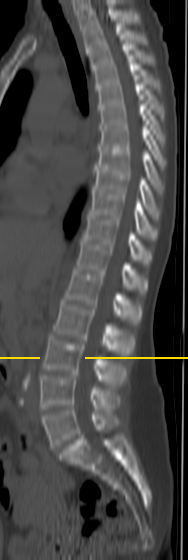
Sagittal CT along the spine; the yellow line, broken over the vertebra, marks the level of the next picture.
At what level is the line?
Level: L3.
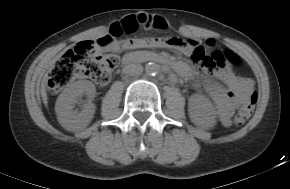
Transverse CT slice, soft-tissue window.
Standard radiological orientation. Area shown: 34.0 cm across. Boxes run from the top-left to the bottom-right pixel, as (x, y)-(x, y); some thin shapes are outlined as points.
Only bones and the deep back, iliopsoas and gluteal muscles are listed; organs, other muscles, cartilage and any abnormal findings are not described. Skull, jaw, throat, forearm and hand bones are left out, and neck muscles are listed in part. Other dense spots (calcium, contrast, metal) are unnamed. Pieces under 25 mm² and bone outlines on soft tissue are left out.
Labeled structures:
- L3 vertebra: outline (140, 80) (150, 82) (156, 87) (161, 112) (180, 125) (166, 123) (160, 132) (153, 121) (148, 121) (142, 132) (136, 122) (130, 121) (124, 132) (114, 124) (102, 124) (121, 116) (128, 87)
- Left deep back muscles: (148, 128)-(196, 163)
- Right deep back muscles: (89, 129)-(138, 163)
- Left psoas: (163, 87)-(183, 118)
- Right psoas: (102, 84)-(122, 117)